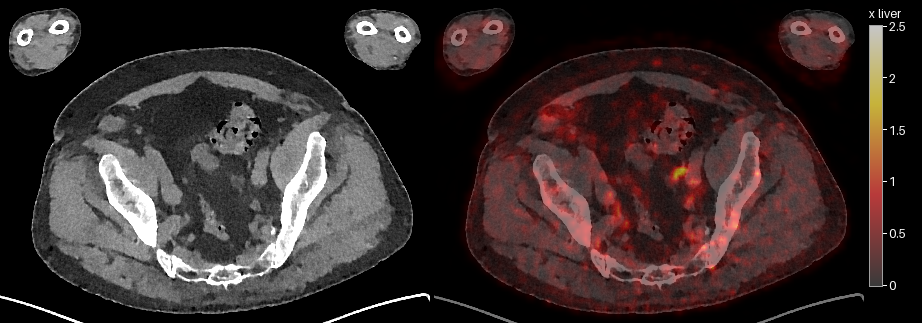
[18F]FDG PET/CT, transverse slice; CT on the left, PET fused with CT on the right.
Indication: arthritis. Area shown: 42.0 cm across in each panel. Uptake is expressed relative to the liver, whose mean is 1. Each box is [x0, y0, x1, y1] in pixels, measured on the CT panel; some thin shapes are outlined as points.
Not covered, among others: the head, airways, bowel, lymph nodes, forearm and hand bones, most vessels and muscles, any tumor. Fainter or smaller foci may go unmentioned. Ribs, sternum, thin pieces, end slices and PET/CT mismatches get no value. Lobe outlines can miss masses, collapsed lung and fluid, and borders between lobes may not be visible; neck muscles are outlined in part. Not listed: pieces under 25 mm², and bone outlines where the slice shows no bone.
Pelvis.
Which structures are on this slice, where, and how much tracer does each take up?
Anatomy and uptake:
Urinary bladder: [189, 141, 221, 172]; peak uptake 0.8 times the liver's mean
Left iliac artery: [256, 148, 269, 165]
Right iliac artery: [145, 146, 169, 178]
Left iliac vein: [251, 163, 266, 187]; mean uptake 0.7 times the liver's
Right iliac vein: [161, 174, 180, 202]; mean uptake 0.5 times the liver's
Left deep back muscles: [247, 282, 257, 288]
Left gluteus maximus: outline 375,222 380,223 377,239 354,258 339,262 292,287 276,288 273,285 282,272 300,262 316,246; mean uptake 0.2 times the liver's
Right gluteus maximus: outline 62,243 87,246 161,272 180,283 183,295 177,299 158,298 116,284 71,258 62,248; mean uptake 0.2 times the liver's
Left gluteus medius: [307, 140, 381, 241]; mean uptake 0.2 times the liver's
Right gluteus medius: [51, 166, 140, 253]; mean uptake 0.3 times the liver's
Left gluteus minimus: outline 335,135 351,140 344,178 340,187 312,210 310,205 330,174 328,143; mean uptake 0.2 times the liver's
Right gluteus minimus: outline 79,162 89,162 93,166 104,198 123,215 132,231 122,230 91,204 76,168; mean uptake 0.2 times the liver's
Left iliopsoas: [270, 116, 320, 182]; mean uptake 0.2 times the liver's
Right iliopsoas: [94, 140, 155, 193]; mean uptake 0.2 times the liver's
Left ilium: [273, 132, 326, 267]; mean uptake 0.4 times the liver's
Right ilium: outline 107,154 117,160 124,176 149,195 154,203 157,244 172,256 169,270 165,270 156,258 155,249 139,238 124,215 108,201 107,188 99,171 99,162; mean uptake 0.4 times the liver's
Sacrum: outline 270,243 274,246 274,267 261,275 245,276 235,284 228,282 226,287 210,284 204,279 187,281 171,271 173,256 198,271 230,263 249,266; mean uptake 0.3 times the liver's